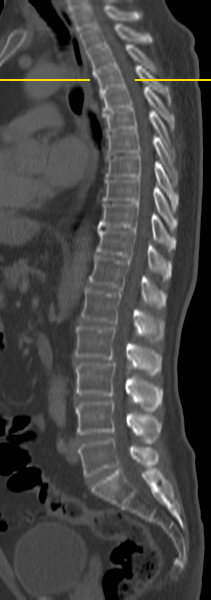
Sagittal CT along the spine; the yellow line, broken over the vertebra, marks the level of the next picture.
The slice is at T4.
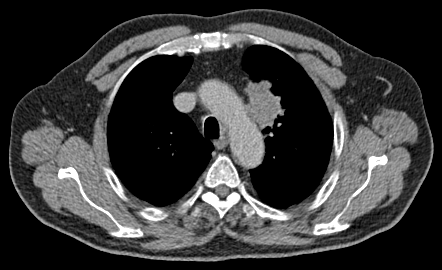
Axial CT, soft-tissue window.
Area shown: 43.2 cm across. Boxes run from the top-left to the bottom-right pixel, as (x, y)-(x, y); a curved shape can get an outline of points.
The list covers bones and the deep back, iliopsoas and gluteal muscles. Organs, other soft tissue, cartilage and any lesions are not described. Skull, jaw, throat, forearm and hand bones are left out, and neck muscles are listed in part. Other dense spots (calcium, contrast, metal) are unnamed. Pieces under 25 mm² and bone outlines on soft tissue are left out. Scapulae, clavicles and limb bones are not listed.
Labeled structures:
- T4 vertebra: (206, 155)-(239, 187) and (203, 196)-(239, 216)
- Part of T5: (244, 205)-(253, 213) and (204, 192)-(217, 198) and (227, 192)-(239, 198)
- Left 2nd rib: (255, 37)-(290, 54)
- Left 3rd rib: (334, 115)-(342, 154)
- Left 4th rib: (311, 174)-(337, 208)
- Left 5th rib: outline (241, 184) (249, 196) (269, 208) (282, 212) (286, 218) (272, 218) (257, 212) (241, 194) (239, 190)
- Right 2nd rib: (109, 45)-(162, 104)
- Right 3rd rib: (106, 169)-(126, 199)
- Right 4th rib: (141, 208)-(166, 219)
- Right 5th rib: (185, 186)-(203, 206)
- Sternum: (194, 33)-(225, 52)
- Left deep back muscles: (227, 206)-(260, 230)
- Right deep back muscles: (184, 206)-(217, 231)